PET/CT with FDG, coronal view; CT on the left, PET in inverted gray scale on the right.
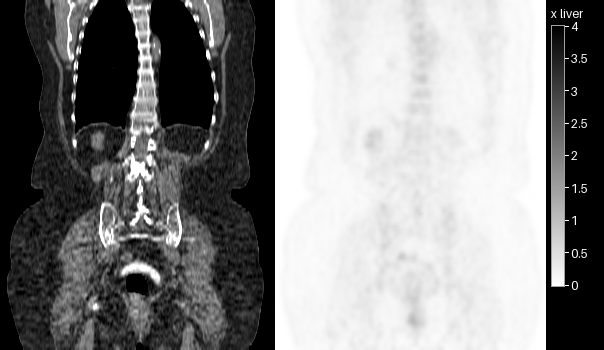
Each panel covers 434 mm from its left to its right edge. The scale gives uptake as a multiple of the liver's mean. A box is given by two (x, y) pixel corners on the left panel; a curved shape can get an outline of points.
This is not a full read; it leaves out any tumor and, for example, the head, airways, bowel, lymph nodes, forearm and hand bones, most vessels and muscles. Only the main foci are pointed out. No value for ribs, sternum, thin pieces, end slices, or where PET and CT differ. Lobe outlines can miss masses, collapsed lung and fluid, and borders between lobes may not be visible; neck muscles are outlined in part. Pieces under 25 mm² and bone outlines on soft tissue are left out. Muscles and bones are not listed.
The plane lies in the back part of the trunk.
[{"structure": "right kidney", "location": "(91, 131)-(104, 149)"}, {"structure": "left lower lobe", "location": "(151, 19)-(214, 127)", "uptake": "mean uptake 0.2 times the liver's"}, {"structure": "right lower lobe", "location": "(75, 37)-(137, 130)", "uptake": "mean uptake 0.2 times the liver's"}, {"structure": "left upper lobe", "location": "(151, 0)-(200, 40)", "uptake": "mean uptake 0.2 times the liver's"}, {"structure": "right upper lobe", "location": "(81, 0)-(134, 52)", "uptake": "mean uptake 0.2 times the liver's"}, {"structure": "aorta", "location": "(152, 37)-(161, 61)"}]